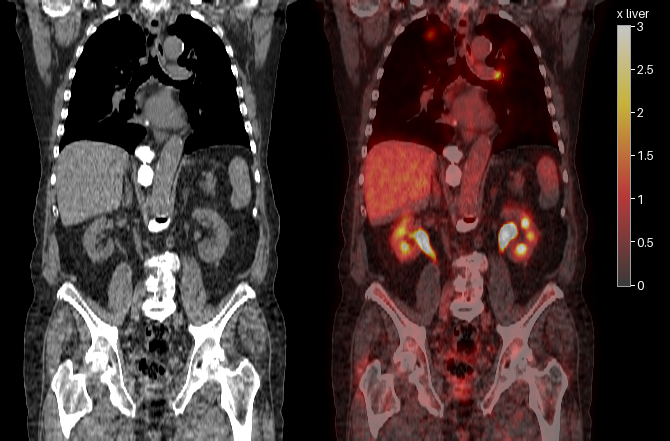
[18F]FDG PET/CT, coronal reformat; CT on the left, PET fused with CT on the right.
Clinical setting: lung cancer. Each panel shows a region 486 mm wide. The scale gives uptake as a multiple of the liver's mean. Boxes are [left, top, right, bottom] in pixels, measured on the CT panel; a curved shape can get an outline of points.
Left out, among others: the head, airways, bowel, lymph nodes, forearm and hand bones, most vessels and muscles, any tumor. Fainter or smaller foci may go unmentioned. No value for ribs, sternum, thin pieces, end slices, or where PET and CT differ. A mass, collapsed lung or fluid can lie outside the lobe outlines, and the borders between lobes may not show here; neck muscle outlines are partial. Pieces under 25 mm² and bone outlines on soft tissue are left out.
The plane lies in the middle of the trunk.
[{"structure": "left adrenal gland", "location": "[182, 188, 187, 199]"}, {"structure": "right adrenal gland", "location": "[122, 178, 132, 205]"}, {"structure": "left kidney", "location": "[192, 206, 230, 262]", "uptake": "mean uptake 1.4 times the liver's"}, {"structure": "right kidney", "location": "[82, 216, 113, 262]", "uptake": "mean uptake 1.4 times the liver's"}, {"structure": "liver", "location": "[56, 141, 127, 224]", "uptake": "mean uptake on this slice 1.1 times the whole liver's mean"}, {"structure": "left lower lobe", "location": "[179, 91, 250, 152]", "uptake": "mean uptake 0.2 times the liver's"}, {"structure": "right lower lobe", "location": "[60, 81, 144, 152]", "uptake": "mean uptake 0.3 times the liver's"}, {"structure": "right middle lobe", "location": "[69, 97, 73, 108]"}, {"structure": "left upper lobe", "location": "[168, 16, 235, 102]", "uptake": "mean uptake 0.2 times the liver's"}, {"structure": "right upper lobe", "location": "[71, 16, 144, 96]", "uptake": "mean uptake 0.2 times the liver's"}, {"structure": "pancreas", "location": "[201, 181, 214, 196]", "uptake": "mean uptake 0.3 times the liver's"}, {"structure": "spleen", "location": "[229, 156, 250, 209]", "uptake": "mean uptake 0.6 times the liver's"}, {"structure": "left atrium", "location": "[147, 97, 175, 124]", "uptake": "mean uptake 0.7 times the liver's"}, {"structure": "aorta", "location": "[151, 134, 183, 212] and [164, 38, 181, 58]", "uptake": "mean uptake 0.7 times the liver's"}, {"structure": "left iliac vein", "location": "[174, 313, 182, 324]"}, {"structure": "right iliac vein", "location": "[131, 285, 144, 318]", "uptake": "mean uptake 0.7 times the liver's"}, {"structure": "inferior vena cava", "location": "[134, 228, 140, 252]"}, {"structure": "portal and splenic vein", "location": "[205, 172, 214, 180]"}, {"structure": "pulmonary artery", "location": "[170, 69, 188, 80]", "uptake": "mean uptake 0.7 times the liver's"}, {"structure": "left gluteus medius", "location": "[239, 300, 264, 356]", "uptake": "mean uptake 0.2 times the liver's"}, {"structure": "right gluteus medius", "location": "[45, 303, 73, 368]", "uptake": "mean uptake 0.3 times the liver's"}, {"structure": "left gluteus minimus", "location": "[222, 313, 239, 359]", "uptake": "mean uptake 0.2 times the liver's"}, {"structure": "right gluteus minimus", "location": "[70, 307, 91, 359]", "uptake": "mean uptake 0.3 times the liver's"}, {"structure": "left iliopsoas", "location": "[181, 260, 232, 324]", "uptake": "mean uptake 0.2 times the liver's"}, {"structure": "right iliopsoas", "location": "[83, 266, 131, 324]", "uptake": "mean uptake 0.2 times the liver's"}, {"structure": "left ilium, acetabulum and ischium", "location": "outline 240,285 247,285 248,288 251,288 254,296 248,296 247,299 240,302 239,306 230,313 223,325 219,335 219,346 223,350 223,359 218,359 217,362 210,362 209,365 205,366 209,377 200,387 196,387 192,391 182,412 175,415 172,403 175,397 181,393 182,388 185,387 190,360 196,343 190,328 200,328 201,325 206,325 207,322 211,322 212,319 219,316", "uptake": "mean uptake 0.4 times the liver's"}, {"structure": "right ilium, acetabulum and ischium", "location": "outline 63,285 72,285 85,303 85,306 91,310 100,322 105,322 111,328 116,328 115,346 120,363 123,387 132,402 135,403 134,415 125,415 118,406 114,406 114,403 111,402 110,388 104,381 101,381 103,366 96,365 94,368 92,363 86,359 86,353 92,346 90,328 84,316 73,306 72,302 69,302 68,299 59,299 57,296", "uptake": "mean uptake 0.5 times the liver's"}, {"structure": "sacrum", "location": "[147, 310, 170, 321]"}, {"structure": "left clavicle", "location": "[191, 0, 199, 2]"}, {"structure": "right clavicle", "location": "[103, 0, 113, 5]"}, {"structure": "left femur", "location": "[201, 357, 258, 440]", "uptake": "mean uptake 0.3 times the liver's"}, {"structure": "right femur", "location": "[51, 360, 105, 437]", "uptake": "mean uptake 0.3 times the liver's"}, {"structure": "left humerus", "location": "[244, 0, 256, 8]"}, {"structure": "right humerus", "location": "[42, 0, 71, 18]", "uptake": "mean uptake 0.2 times the liver's"}, {"structure": "right scapula", "location": "[84, 0, 90, 5]"}, {"structure": "vertebrae (parts of 7 levels)", "location": "[144, 0, 148, 2] and [161, 0, 164, 2] and [147, 3, 161, 12] and [136, 147, 149, 155] and [141, 156, 149, 162] and [142, 166, 151, 177] and [143, 181, 148, 184] and [148, 260, 170, 284] and [150, 260, 153, 265] and [144, 281, 174, 306]", "uptake": "mean uptake 0.6 times the liver's"}, {"structure": "right ribs", "location": "[104, 9, 117, 18] and [87, 28, 95, 33] and [76, 47, 82, 55] and [69, 69, 74, 77] and [64, 91, 69, 99] and [62, 109, 66, 118] and [57, 125, 63, 137] and [54, 147, 58, 155] and [51, 175, 54, 184] and [53, 206, 57, 215]"}, {"structure": "left ribs", "location": "[191, 3, 203, 21] and [213, 28, 222, 37] and [226, 47, 232, 55] and [231, 66, 236, 74] and [237, 88, 242, 96] and [240, 103, 246, 115] and [245, 122, 251, 133] and [251, 141, 255, 152] and [255, 172, 259, 180] and [253, 210, 255, 215]"}]
Increased uptake in or close to the left kidney lies at [190, 222, 209, 249], [209, 244, 217, 252] and [213, 219, 220, 227]; highest among them: peak above 3 times the liver's mean, the top of the scale. Increased uptake in or close to the right kidney lies at [89, 228, 95, 234], [93, 244, 99, 252] and [105, 228, 125, 255]; brightest of these: peak above 3 times the liver's mean, the top of the scale.
Focal uptake in the chest, left of the midline, next to the pulmonary artery and the left upper lobe, at [188, 72, 192, 80]: peak uptake 2.3 times the liver's mean. Focal uptake in the right lung field, in or next to the right upper lobe, at [121, 34, 123, 37]: peak uptake 1.4 times the liver's mean.